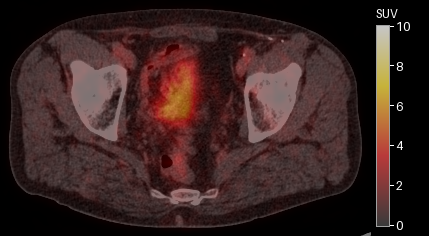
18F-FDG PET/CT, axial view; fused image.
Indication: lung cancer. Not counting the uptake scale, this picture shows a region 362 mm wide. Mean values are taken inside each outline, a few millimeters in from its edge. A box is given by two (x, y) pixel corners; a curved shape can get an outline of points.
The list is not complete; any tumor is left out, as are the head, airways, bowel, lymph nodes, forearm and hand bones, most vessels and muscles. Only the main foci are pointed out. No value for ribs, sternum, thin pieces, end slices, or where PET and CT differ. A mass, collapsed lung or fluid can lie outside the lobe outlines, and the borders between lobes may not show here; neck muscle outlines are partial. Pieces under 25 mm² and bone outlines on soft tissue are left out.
The slice passes through the pelvis.
On this slice:
- Urinary bladder: (180, 60)-(200, 94) and (168, 95)-(180, 112); peak SUV 5.8 in this picture
- Left external iliac or femoral artery: (244, 48)-(255, 60)
- Right external iliac or femoral artery: (112, 42)-(123, 52)
- Left external iliac or femoral vein: (236, 57)-(249, 75)
- Right external iliac or femoral vein: (121, 48)-(135, 67)
- Left gluteus maximus: (221, 137)-(344, 209); SUVmean about 0.6
- Right gluteus maximus: (27, 131)-(151, 213); SUVmean about 0.6
- Left gluteus medius: (299, 62)-(344, 144); SUVmean about 0.7
- Right gluteus medius: (18, 70)-(57, 138); SUVmean about 0.6
- Left gluteus minimus: outline (310, 62) (317, 64) (314, 106) (298, 129) (281, 135) (304, 89); SUVmean about 0.8
- Right gluteus minimus: (45, 67)-(83, 127); SUVmean about 0.8
- Left iliopsoas: (252, 37)-(304, 70); SUVmean about 0.9
- Right iliopsoas: (61, 34)-(118, 66); SUVmean about 0.7
- Left ilium and acetabulum: (244, 64)-(300, 141); SUVmean about 0.9
- Right ilium and acetabulum: (71, 61)-(126, 140); SUVmean about 0.6
- Sacrum: (150, 188)-(217, 204); SUVmean about 1.0
Increased uptake in or close to the urinary bladder lies at (159, 67)-(192, 120); peak SUV 5.8 in this picture.